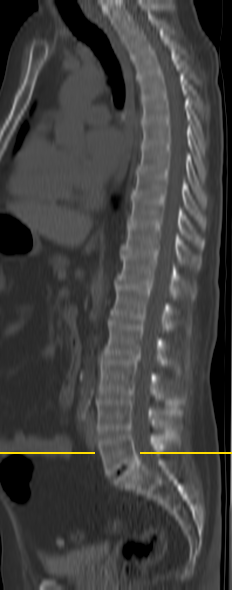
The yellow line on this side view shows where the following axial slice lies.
The slice is at L5.
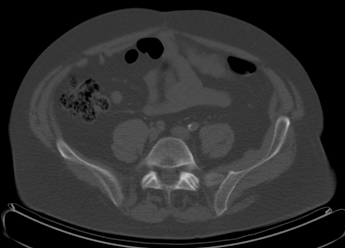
Transverse CT slice, bone window.
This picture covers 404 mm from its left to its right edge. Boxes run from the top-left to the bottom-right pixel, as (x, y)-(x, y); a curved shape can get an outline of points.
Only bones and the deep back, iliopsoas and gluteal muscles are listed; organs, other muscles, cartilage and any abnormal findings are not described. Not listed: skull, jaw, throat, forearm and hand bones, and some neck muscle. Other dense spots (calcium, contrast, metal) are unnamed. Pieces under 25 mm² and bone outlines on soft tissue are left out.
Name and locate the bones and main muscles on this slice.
L5 vertebra: (139, 137)-(197, 168) and (145, 176)-(194, 192). Left ilium at outline (280, 116) (285, 116) (289, 121) (281, 147) (275, 155) (237, 181) (228, 196) (225, 210) (217, 215) (214, 202) (221, 183) (231, 171) (246, 169) (267, 153). Right ilium: outline (58, 139) (81, 159) (114, 176) (122, 195) (118, 205) (90, 170) (60, 153) (56, 143). Sacrum at (204, 173)-(218, 185) and (192, 177)-(197, 182). The left deep back muscles are at (175, 194)-(211, 220). Right deep back muscles at (125, 186)-(165, 220). Left gluteus maximus: (236, 197)-(253, 209). Left gluteus medius: outline (290, 135) (294, 143) (294, 155) (289, 166) (273, 179) (232, 200) (232, 194) (240, 182) (274, 159). Right gluteus medius at outline (65, 161) (87, 169) (100, 182) (103, 191) (71, 173) (65, 168). Left psoas at (199, 124)-(231, 155). Left iliacus at outline (271, 124) (272, 139) (266, 153) (244, 167) (228, 168) (231, 163) (260, 144). The right psoas is at (113, 120)-(146, 159).